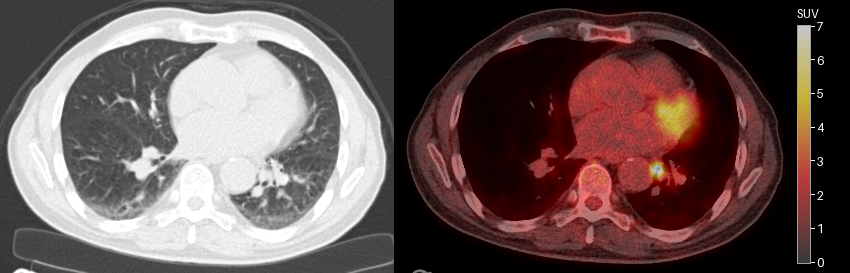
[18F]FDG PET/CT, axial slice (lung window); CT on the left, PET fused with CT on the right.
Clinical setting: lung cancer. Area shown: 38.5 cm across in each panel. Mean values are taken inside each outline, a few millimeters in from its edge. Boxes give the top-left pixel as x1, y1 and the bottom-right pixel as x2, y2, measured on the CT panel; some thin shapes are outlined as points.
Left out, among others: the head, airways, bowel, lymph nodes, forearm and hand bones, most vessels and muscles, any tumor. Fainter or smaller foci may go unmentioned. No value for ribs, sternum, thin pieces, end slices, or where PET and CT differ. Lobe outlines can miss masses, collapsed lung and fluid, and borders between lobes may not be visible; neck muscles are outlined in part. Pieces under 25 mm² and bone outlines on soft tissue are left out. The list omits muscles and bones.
The slice passes through the chest.
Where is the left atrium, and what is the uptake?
At x1=182 y1=110 x2=262 y2=155; SUVmean about 1.9.
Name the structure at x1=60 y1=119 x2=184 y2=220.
Right lower lobe, SUVmean about 0.6.
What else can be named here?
Left upper lobe: x1=257 y1=40 x2=339 y2=158; SUVmean about 0.6
Right upper lobe: outline 148,39 165,39 166,40 175,40 176,42 185,42 186,44 202,44 203,42 213,42 213,43 215,44 215,46 211,47 210,49 205,50 204,52 203,52 201,55 198,57 198,58 196,58 195,60 193,61 196,57 194,56 192,53 185,52 184,50 177,50 175,47 159,46 159,45 158,44 156,44 156,42 155,41 153,41 152,39
Aorta: x1=193 y1=59 x2=238 y2=110 and x1=220 y1=159 x2=255 y2=192; SUVmean about 2.0
Left lower lobe: x1=229 y1=154 x2=336 y2=229; SUVmean about 0.9
Myocardium: x1=251 y1=87 x2=302 y2=140; SUVmean about 4.4
Right ventricle: x1=239 y1=54 x2=282 y2=93; SUVmean about 1.7
Right middle lobe: x1=60 y1=40 x2=195 y2=141; SUVmean about 0.5
Right atrium: x1=171 y1=68 x2=196 y2=113; SUVmean about 2.3
A focus of increased uptake lies in the chest, left of the midline, next to the aorta, at x1=252 y1=161 x2=267 y2=178; peak over SUV 7, where the scale ends.